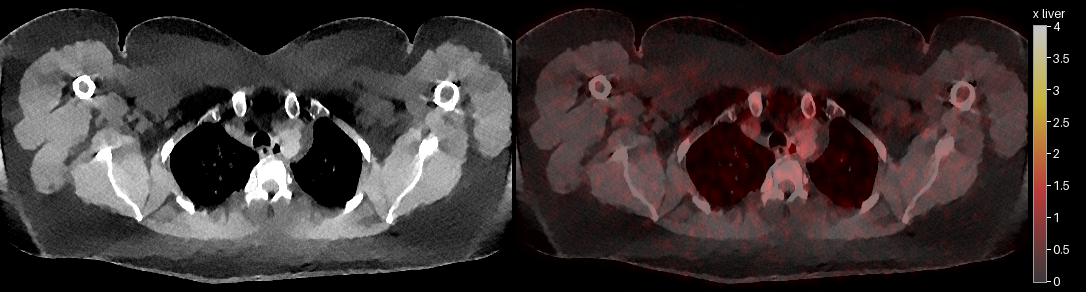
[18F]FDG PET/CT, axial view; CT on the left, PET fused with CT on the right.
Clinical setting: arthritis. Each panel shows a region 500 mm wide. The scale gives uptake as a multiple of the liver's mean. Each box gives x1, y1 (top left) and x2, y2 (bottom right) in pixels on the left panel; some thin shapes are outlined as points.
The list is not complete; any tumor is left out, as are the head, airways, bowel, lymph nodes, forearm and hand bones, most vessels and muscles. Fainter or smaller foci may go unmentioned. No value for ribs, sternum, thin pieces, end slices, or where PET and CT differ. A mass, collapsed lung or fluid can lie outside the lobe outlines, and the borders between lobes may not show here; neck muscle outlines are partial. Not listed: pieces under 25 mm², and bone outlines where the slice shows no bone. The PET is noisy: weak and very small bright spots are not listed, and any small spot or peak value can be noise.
The slice passes through the chest.
| Structure | Location | Uptake |
|---|---|---|
| upper lobe of the left lung | x1=293 y1=115 x2=363 y2=206 | about 0.3 x liver |
| upper lobe of the right lung | x1=169 y1=119 x2=258 y2=204 | about 0.3 x liver |
| aorta | x1=285 y1=138 x2=301 y2=154 | - |
| left paraspinal muscles | x1=274 y1=201 x2=307 y2=227 | about 0.3 x liver |
| right paraspinal muscles | x1=231 y1=201 x2=265 y2=227 | about 0.2 x liver |
| left clavicle | x1=285 y1=93 x2=298 y2=115 | - |
| right clavicle | x1=233 y1=93 x2=244 y2=112 | - |
| left humerus | x1=436 y1=80 x2=460 y2=109 | about 0.5 x liver |
| right humerus | x1=72 y1=73 x2=94 y2=98 | about 0.4 x liver |
| left scapula | outline 430,138 436,138 435,152 424,161 420,180 401,199 390,223 388,215 393,205 418,177 421,142 | about 0.5 x liver |
| right scapula | outline 104,147 108,147 111,152 112,180 140,213 140,220 136,220 129,205 113,191 106,166 96,161 96,155 | - |
| vertebra | x1=249 y1=159 x2=287 y2=203 | - |
| right ribs | x1=200 y1=110 x2=217 y2=121 and x1=161 y1=137 x2=173 y2=159 and x1=243 y1=173 x2=255 y2=192 and x1=175 y1=196 x2=191 y2=212 | - |
| left ribs | x1=311 y1=99 x2=327 y2=118 and x1=358 y1=137 x2=370 y2=159 and x1=348 y1=193 x2=362 y2=212 | - |